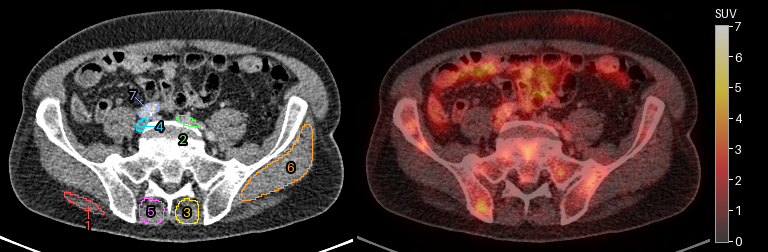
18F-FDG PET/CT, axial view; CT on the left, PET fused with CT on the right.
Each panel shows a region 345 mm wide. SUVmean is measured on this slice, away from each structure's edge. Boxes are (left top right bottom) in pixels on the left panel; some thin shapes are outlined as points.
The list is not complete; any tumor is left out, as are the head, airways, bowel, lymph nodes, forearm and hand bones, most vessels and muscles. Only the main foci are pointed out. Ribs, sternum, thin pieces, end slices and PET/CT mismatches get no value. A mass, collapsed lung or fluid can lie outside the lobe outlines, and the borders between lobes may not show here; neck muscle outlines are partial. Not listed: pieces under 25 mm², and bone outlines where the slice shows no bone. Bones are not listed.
Pelvic level.
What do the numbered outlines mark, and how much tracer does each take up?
1: right gluteus maximus
2: left iliac vein
3: left paraspinal muscles, mean SUV 0.8
4: right iliac vein
5: right paraspinal muscles, mean SUV 0.8
6: left gluteus medius, mean SUV 0.7
7: right iliac artery
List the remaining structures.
Left iliac artery: (207 131 215 140)
Left gluteus maximus: (235 197 280 216); mean SUV 0.5
Right gluteus medius: outline 38,135 95,175 103,186 103,196 91,196 51,176 42,165 36,148 34,140; mean SUV 0.6
Left psoas muscle: (208 109 244 145); mean SUV 1.0
Left iliacus muscle: outline 282,111 280,136 271,150 249,160 239,159 233,154 235,149 245,144 263,140 273,130; mean SUV 0.8
Right psoas muscle: (105 107 135 139); mean SUV 0.9
Right iliacus muscle: (70 134 114 159); mean SUV 0.8
Focal uptake in the right iliac bone, at (120 205 128 210): SUV up to 4.4 here.